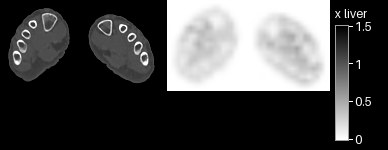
18F-FDG PET/CT, transverse slice (bone window); left: CT; right: PET, darker meaning more uptake.
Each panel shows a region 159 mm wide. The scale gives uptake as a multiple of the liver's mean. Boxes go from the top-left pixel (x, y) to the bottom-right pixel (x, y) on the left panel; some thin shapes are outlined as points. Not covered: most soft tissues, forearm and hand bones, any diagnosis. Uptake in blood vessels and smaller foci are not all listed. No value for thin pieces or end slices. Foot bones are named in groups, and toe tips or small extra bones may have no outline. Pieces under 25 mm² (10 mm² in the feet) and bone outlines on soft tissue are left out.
Ankle or foot level.
On this slice:
Left metatarsal bones: outline (120, 24) (125, 24) (129, 31) (136, 33) (137, 38) (142, 42) (143, 49) (148, 53) (146, 66) (133, 52) (127, 36) (118, 30) and (98, 19) to (112, 35); mean uptake 0.2 times the liver's
Right metatarsal bones: outline (43, 13) (53, 13) (56, 23) (48, 32) (44, 32) (40, 23) (31, 30) (31, 37) (26, 41) (28, 47) (17, 66) (12, 53) (21, 31) (31, 19) (39, 21); mean uptake 0.1 times the liver's